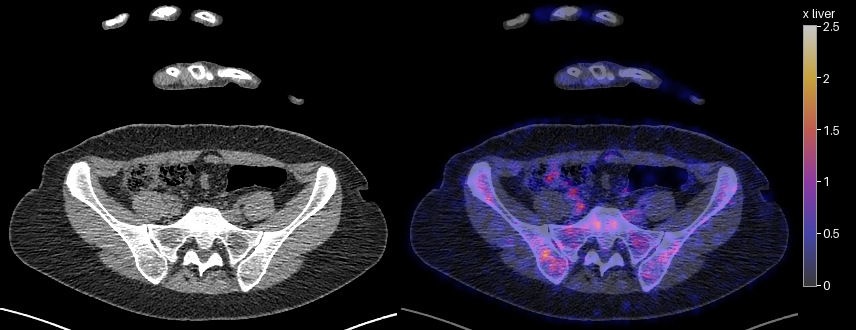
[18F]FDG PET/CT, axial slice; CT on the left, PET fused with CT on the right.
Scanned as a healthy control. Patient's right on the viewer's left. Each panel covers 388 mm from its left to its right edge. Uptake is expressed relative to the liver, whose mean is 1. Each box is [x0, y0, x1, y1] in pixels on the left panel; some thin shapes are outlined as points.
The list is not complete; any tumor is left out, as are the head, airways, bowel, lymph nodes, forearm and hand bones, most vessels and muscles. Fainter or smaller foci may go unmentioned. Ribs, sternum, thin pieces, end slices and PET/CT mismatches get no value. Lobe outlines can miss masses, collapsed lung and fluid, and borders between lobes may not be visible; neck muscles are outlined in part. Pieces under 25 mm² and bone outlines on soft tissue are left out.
The slice passes through the pelvis.
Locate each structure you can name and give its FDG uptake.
| Structure | Location | Uptake |
|---|---|---|
| left iliac artery | [238, 198, 245, 203] | - |
| right iliac artery | [164, 195, 175, 201] | - |
| left iliac vein | [224, 208, 242, 221] | - |
| right iliac vein | [167, 201, 182, 214] | - |
| left deep back muscles | [206, 270, 234, 294] | mean uptake 0.1 times the liver's |
| right deep back muscles | [167, 267, 195, 291] | mean uptake 0.1 times the liver's |
| left gluteus maximus | [264, 262, 300, 284] | mean uptake 0.2 times the liver's |
| right gluteus maximus | [98, 253, 135, 277] | mean uptake 0.3 times the liver's |
| left gluteus medius | outline 337,193 340,198 339,218 329,237 294,263 285,266 273,264 273,259 293,233 323,210 | mean uptake 0.2 times the liver's |
| right gluteus medius | outline 66,196 89,208 125,242 131,257 118,257 79,234 67,215 | mean uptake 0.3 times the liver's |
| left iliopsoas | [243, 181, 314, 227] | mean uptake 0.2 times the liver's |
| right iliopsoas | [95, 187, 166, 223] | mean uptake 0.2 times the liver's |
| left ilium | outline 320,167 331,168 334,173 334,194 319,211 286,236 269,259 259,281 243,291 236,274 238,265 255,251 264,233 282,230 298,217 312,198 | mean uptake 0.7 times the liver's |
| right ilium | outline 76,162 88,165 92,191 110,215 126,224 145,224 149,241 166,261 166,272 160,281 152,283 147,280 136,266 135,256 127,242 92,207 70,194 67,175 | mean uptake 0.8 times the liver's |
| sacrum | [149, 207, 262, 264] and outline 189,250 192,250 201,262 208,261 212,253 217,253 222,264 210,264 200,275 200,267 197,264 192,261 184,263 184,256 | mean uptake 0.7 times the liver's |